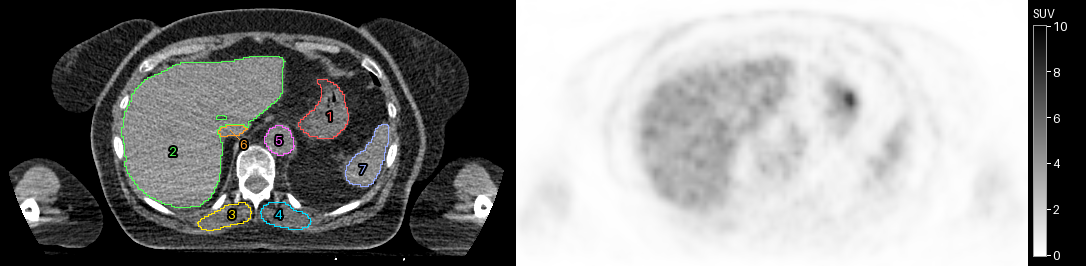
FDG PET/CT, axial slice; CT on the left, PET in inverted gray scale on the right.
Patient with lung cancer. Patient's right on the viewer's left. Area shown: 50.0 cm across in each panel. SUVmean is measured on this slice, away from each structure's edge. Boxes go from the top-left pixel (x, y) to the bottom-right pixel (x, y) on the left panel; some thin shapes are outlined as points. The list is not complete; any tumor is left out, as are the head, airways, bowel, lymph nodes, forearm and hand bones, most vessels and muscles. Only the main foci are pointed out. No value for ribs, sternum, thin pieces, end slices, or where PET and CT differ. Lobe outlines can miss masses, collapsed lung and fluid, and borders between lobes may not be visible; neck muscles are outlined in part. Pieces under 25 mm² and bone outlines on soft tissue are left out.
The slice passes through the abdomen.
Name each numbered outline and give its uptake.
1: stomach, SUVmean 3.1; in or next to it: peak SUV 7.5 in this picture
2: liver, SUVmean 3.1
3: right deep back muscles, SUVmean 1.0
4: left deep back muscles, SUVmean 0.8
5: aorta, SUVmean 2.1, below the liver
6: inferior vena cava
7: spleen, SUVmean 2.2, below the liver
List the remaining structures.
Left humerus: (474, 195) to (491, 217); SUVmean 0.5
Right humerus: (20, 198) to (38, 221); SUVmean 0.7
Vertebra: (235, 145) to (274, 209); SUVmean 2.0
Right ribs: (140, 62) to (150, 70) and (121, 96) to (128, 107) and (114, 136) to (122, 156) and (212, 196) to (224, 208) and (144, 198) to (170, 212)
Left ribs: (363, 59) to (380, 76) and (388, 102) to (394, 116) and (388, 144) to (396, 164) and (288, 195) to (300, 207) and (331, 201) to (359, 213)